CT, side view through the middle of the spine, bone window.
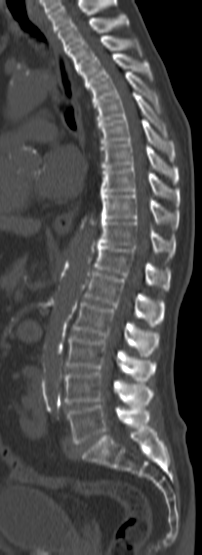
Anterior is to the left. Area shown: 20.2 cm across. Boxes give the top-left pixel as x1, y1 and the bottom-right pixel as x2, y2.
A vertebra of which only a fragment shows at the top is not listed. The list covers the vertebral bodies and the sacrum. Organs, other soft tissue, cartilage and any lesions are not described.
[{"structure": "C7", "location": "x1=44 y1=0 x2=55 y2=8 (cut by the top edge)"}, {"structure": "T1", "location": "x1=51 y1=10 x2=68 y2=26"}, {"structure": "T2", "location": "x1=59 y1=27 x2=79 y2=45"}, {"structure": "T3", "location": "x1=69 y1=45 x2=91 y2=64"}, {"structure": "T4", "location": "x1=78 y1=60 x2=101 y2=81"}, {"structure": "T5", "location": "x1=90 y1=78 x2=115 y2=99"}, {"structure": "T6", "location": "x1=98 y1=98 x2=123 y2=119"}, {"structure": "T7", "location": "x1=101 y1=120 x2=129 y2=140"}, {"structure": "T8", "location": "x1=103 y1=144 x2=132 y2=167"}, {"structure": "T9", "location": "x1=102 y1=171 x2=135 y2=191"}, {"structure": "T10", "location": "x1=105 y1=195 x2=136 y2=218"}, {"structure": "T11", "location": "x1=102 y1=222 x2=136 y2=245"}, {"structure": "T12", "location": "x1=96 y1=246 x2=132 y2=275"}, {"structure": "L1", "location": "x1=89 y1=276 x2=123 y2=299"}, {"structure": "L2", "location": "x1=74 y1=306 x2=112 y2=332"}, {"structure": "L3", "location": "x1=68 y1=339 x2=103 y2=368"}, {"structure": "L4", "location": "x1=66 y1=375 x2=100 y2=401"}, {"structure": "L5", "location": "x1=68 y1=406 x2=104 y2=441"}, {"structure": "sacrum and coccyx", "location": "x1=82 y1=429 x2=179 y2=545"}]